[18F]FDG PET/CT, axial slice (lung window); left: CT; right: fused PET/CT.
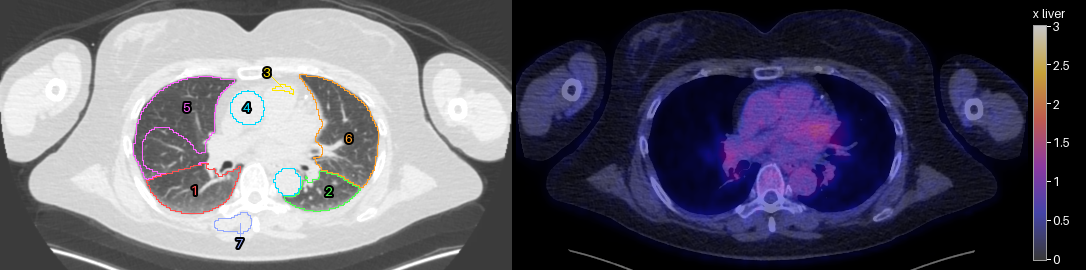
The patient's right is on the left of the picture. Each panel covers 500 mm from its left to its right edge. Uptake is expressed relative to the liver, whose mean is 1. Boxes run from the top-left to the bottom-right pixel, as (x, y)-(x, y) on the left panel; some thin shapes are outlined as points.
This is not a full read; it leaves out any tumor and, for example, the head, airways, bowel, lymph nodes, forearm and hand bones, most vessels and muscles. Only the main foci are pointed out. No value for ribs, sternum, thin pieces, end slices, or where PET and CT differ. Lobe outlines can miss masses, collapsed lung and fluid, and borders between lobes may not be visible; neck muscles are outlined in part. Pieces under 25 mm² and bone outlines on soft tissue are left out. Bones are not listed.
The slice passes through the chest.
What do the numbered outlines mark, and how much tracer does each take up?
1: right lower lobe, mean uptake 0.3 times the liver's
2: left lower lobe, mean uptake 0.4 times the liver's
3: right ventricular outflow tract at its junction with the pulmonary artery
4: aorta, mean uptake 0.9 times the liver's
5: right upper lobe, mean uptake 0.2 times the liver's
6: left upper lobe, mean uptake 0.3 times the liver's
7: right deep back muscles, mean uptake 0.4 times the liver's
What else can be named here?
Right middle lobe: (143, 128)-(206, 172); mean uptake 0.2 times the liver's
Left atrium: (258, 141)-(274, 153)
Pulmonary artery: (266, 91)-(293, 127) and (214, 135)-(253, 159); mean uptake 0.9 times the liver's
Left deep back muscles: (260, 212)-(297, 230); mean uptake 0.4 times the liver's